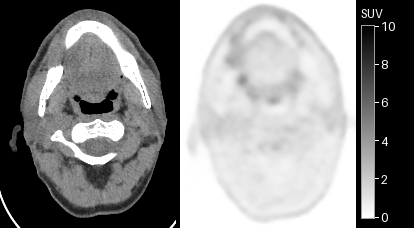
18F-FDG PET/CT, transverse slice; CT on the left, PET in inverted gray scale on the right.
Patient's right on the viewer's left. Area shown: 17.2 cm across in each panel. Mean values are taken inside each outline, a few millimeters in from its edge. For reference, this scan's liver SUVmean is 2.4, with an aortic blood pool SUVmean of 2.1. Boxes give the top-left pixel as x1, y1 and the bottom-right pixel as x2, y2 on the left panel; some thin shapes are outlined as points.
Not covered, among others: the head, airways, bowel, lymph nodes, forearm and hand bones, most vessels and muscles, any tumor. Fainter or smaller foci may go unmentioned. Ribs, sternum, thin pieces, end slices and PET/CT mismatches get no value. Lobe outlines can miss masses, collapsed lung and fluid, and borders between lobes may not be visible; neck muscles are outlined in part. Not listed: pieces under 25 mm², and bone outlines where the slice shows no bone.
Level of the upper cervical spine.
On this slice:
Cervical vertebrae (parts of two levels): x1=74 y1=120 x2=122 y2=140 and x1=72 y1=129 x2=77 y2=142 and outline 57,131 60,131 66,141 72,143 85,155 94,158 108,154 114,154 114,156 101,164 85,162 76,156 69,145 51,139; SUVmean 1.6
A focus of increased uptake lies at the level of the upper neck, right of the midline, in front of the spine, at x1=59 y1=76 x2=66 y2=84; peak SUV 4.3 in this picture.